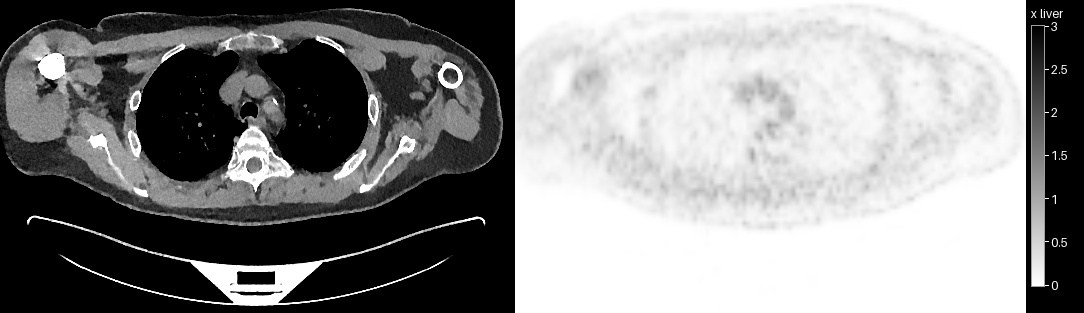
[18F]FDG PET/CT, axial slice; left: CT; right: PET, darker meaning more uptake.
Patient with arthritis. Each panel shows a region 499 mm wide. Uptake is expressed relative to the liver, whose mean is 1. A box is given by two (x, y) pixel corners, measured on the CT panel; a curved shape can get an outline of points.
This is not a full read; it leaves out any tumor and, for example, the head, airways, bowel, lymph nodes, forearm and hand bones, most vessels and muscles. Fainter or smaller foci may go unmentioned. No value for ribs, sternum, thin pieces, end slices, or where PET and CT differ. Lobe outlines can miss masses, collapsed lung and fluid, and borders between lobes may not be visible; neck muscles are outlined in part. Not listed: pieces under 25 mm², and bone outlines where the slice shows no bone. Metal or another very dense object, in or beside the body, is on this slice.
Chest.
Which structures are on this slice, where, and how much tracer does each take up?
Left lower lobe, (279, 145)-(357, 172), mean uptake 0.1 times the liver's. The right lower lobe is at outline (226, 150) (231, 152) (225, 163) (197, 180) (181, 181) (167, 177) (185, 173). The left upper lobe is at (258, 38)-(369, 150), mean uptake 0.1 times the liver's. The right upper lobe is at (135, 49)-(246, 175), mean uptake 0.2 times the liver's. Aorta at (245, 75)-(261, 95) and (272, 110)-(284, 127). Left deep back muscles, (261, 179)-(299, 201), mean uptake 0.5 times the liver's. The right deep back muscles are at (214, 182)-(251, 204), mean uptake 0.6 times the liver's. Left humerus (439, 61)-(463, 88): mean uptake 0.1 times the liver's. Right humerus, (38, 52)-(63, 78), mean uptake 0.2 times the liver's. Left scapula at outline (405, 136) (415, 142) (413, 149) (409, 154) (399, 155) (383, 171) (374, 186) (366, 192) (361, 192) (362, 185) (372, 184) (381, 174) (385, 165) (398, 152) (402, 138). Right scapula at outline (100, 135) (105, 138) (109, 157) (119, 168) (120, 174) (133, 184) (134, 188) (145, 190) (146, 197) (127, 186) (110, 164) (105, 150) (95, 149) (90, 144) (92, 136). The sternum is at (224, 32)-(278, 48). Vertebrae (parts of two levels) at (239, 127)-(268, 144) and (232, 147)-(280, 193). Right ribs: (161, 45)-(183, 62) and (131, 91)-(140, 110) and (129, 131)-(140, 156) and (228, 151)-(237, 167). The left ribs are at (317, 36)-(344, 53) and (368, 96)-(377, 124) and (268, 149)-(293, 172) and (334, 151)-(365, 179).